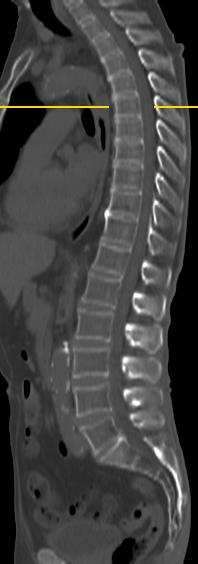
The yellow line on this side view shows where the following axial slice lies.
The line crosses the T6 vertebral body.
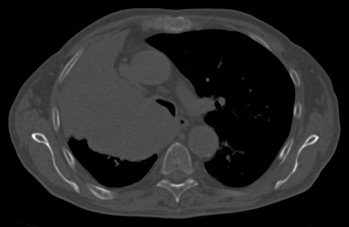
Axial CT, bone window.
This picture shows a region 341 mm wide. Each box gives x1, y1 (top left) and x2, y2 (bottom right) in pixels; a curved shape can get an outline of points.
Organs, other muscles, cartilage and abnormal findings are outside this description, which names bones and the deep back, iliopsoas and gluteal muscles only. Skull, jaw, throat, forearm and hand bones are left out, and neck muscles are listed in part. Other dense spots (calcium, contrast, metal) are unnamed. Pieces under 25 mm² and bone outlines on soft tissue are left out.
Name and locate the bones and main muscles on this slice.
Structures:
T6 vertebra: x1=161 y1=143 x2=191 y2=174 and outline 188,179 194,180 197,184 186,188 179,195 177,201 170,190 157,185 160,180 167,180 177,185
Left 3rd rib: x1=251 y1=35 x2=271 y2=50
Left 4th rib: x1=291 y1=69 x2=299 y2=85
Left 5th rib: x1=294 y1=103 x2=300 y2=117
Left 6th rib: x1=278 y1=140 x2=291 y2=165
Right 3rd rib: x1=58 y1=51 x2=80 y2=82
Right 4th rib: x1=52 y1=108 x2=59 y2=131
Right 5th rib: x1=63 y1=148 x2=74 y2=170
Right 6th rib: x1=89 y1=185 x2=114 y2=199
Sternum: x1=159 y1=17 x2=189 y2=32
Left scapula: outline 312,134 318,137 317,140 301,150 295,170 284,182 275,187 276,183 285,178 292,170 298,149 307,137
Right scapula: outline 35,132 46,137 58,169 67,179 77,185 78,190 58,173 49,149 43,143 32,138 32,134
Left deep back muscles: x1=183 y1=189 x2=214 y2=205
Right deep back muscles: x1=140 y1=189 x2=173 y2=207